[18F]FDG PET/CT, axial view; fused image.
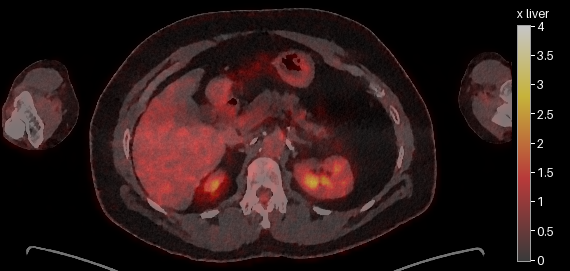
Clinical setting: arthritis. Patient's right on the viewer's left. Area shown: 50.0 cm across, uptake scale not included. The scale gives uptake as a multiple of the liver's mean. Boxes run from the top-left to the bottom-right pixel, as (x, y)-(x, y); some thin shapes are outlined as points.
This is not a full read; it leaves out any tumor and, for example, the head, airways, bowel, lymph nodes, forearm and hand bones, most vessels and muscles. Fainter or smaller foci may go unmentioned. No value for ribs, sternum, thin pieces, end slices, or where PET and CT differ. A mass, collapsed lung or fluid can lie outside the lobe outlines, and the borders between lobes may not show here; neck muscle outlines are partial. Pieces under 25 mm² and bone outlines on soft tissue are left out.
The slice passes through the abdomen.
| Structure | Location | Uptake |
|---|---|---|
| left adrenal gland | (293, 136)-(311, 144) | - |
| gallbladder | (196, 105)-(209, 118) | - |
| left kidney | (295, 156)-(354, 198) | mean uptake 1.4 times the liver's |
| right kidney | (204, 170)-(223, 192) | - |
| liver | (132, 68)-(235, 209) | here 1.0 times the whole liver's mean |
| pancreas | (238, 90)-(321, 132) | mean uptake 0.5 times the liver's |
| stomach | (273, 48)-(314, 86) and (209, 76)-(232, 93) | mean uptake 0.7 times the liver's |
| aorta | (261, 133)-(284, 153) | mean uptake 0.7 times the liver's |
| inferior vena cava | (229, 134)-(246, 144) | - |
| left deep back muscles | (272, 205)-(340, 241) | mean uptake 0.2 times the liver's |
| right deep back muscles | (186, 209)-(259, 247) | mean uptake 0.2 times the liver's |
| right psoas | (237, 175)-(242, 188) | - |
| left humerus | (493, 114)-(511, 127) | - |
| right humerus | (14, 90)-(43, 146) | mean uptake 0.2 times the liver's |
| vertebrae (parts of two levels) | (238, 157)-(287, 213) and (254, 205)-(270, 227) and (268, 205)-(273, 210) | mean uptake 0.5 times the liver's |
| right ribs | (123, 129)-(130, 156) and (147, 199)-(165, 213) and (200, 211)-(217, 218) | - |
| left ribs | (389, 106)-(399, 122) and (397, 146)-(404, 167) and (361, 200)-(374, 210) and (314, 208)-(331, 215) | - |
Increased uptake in or close to the left kidney lies at (306, 176)-(317, 187) and (321, 177)-(328, 183); highest among them: peak uptake 2.6 times the liver's mean. On PET there is increased uptake at (213, 181)-(217, 187), in or next to the right kidney (peak uptake 2.2 times the liver's mean).